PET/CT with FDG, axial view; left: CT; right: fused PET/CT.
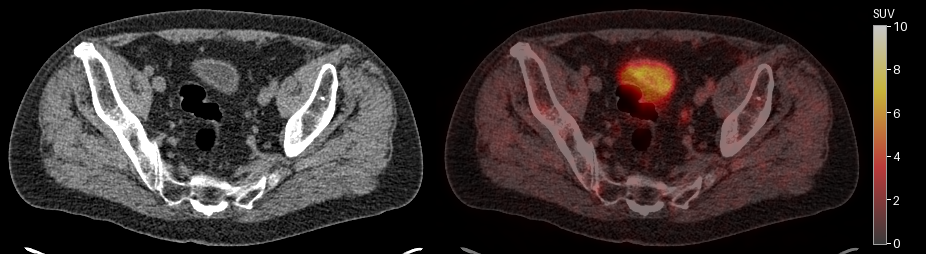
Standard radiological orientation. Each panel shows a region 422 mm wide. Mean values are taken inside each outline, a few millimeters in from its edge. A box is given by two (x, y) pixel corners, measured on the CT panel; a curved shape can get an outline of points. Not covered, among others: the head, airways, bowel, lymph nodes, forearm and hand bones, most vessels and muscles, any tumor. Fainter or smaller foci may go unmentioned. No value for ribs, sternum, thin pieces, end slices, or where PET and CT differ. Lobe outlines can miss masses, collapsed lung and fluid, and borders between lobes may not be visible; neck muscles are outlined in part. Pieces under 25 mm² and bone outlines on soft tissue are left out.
The slice passes through the pelvis.
| Structure | Location | Uptake |
|---|---|---|
| bladder | (192, 61)-(237, 90) | SUV up to 6.9 here |
| left iliac artery | (269, 78)-(278, 91) | - |
| right iliac artery | (145, 66)-(153, 75) | - |
| left iliac vein | (259, 86)-(273, 105) | - |
| right iliac vein | (152, 75)-(165, 91) | - |
| left gluteus maximus | (256, 163)-(378, 219) | mean SUV 0.7 |
| right gluteus maximus | (46, 155)-(164, 216) | mean SUV 0.6 |
| left gluteus medius | (299, 83)-(390, 168) | mean SUV 0.9 |
| right gluteus medius | (42, 75)-(124, 165) | mean SUV 0.9 |
| left gluteus minimus | outline (348, 73) (358, 73) (367, 81) (367, 86) (359, 95) (350, 117) (328, 139) (314, 145) (316, 136) (339, 111) (343, 78) | mean SUV 0.7 |
| right gluteus minimus | outline (74, 63) (78, 64) (84, 76) (91, 106) (110, 127) (116, 142) (109, 142) (95, 131) (75, 105) (68, 82) (68, 69) | mean SUV 0.8 |
| left iliopsoas muscle | outline (331, 50) (341, 52) (339, 59) (325, 63) (316, 73) (305, 99) (293, 111) (283, 112) (276, 99) (282, 81) (306, 61) | mean SUV 0.8 |
| right iliopsoas muscle | (102, 50)-(150, 112) | mean SUV 0.9 |
| left iliac bone | (285, 64)-(336, 155) and (269, 175)-(276, 183) | mean SUV 1.0 |
| right iliac bone | outline (82, 43) (91, 43) (104, 58) (119, 97) (138, 118) (145, 137) (155, 147) (156, 182) (155, 177) (148, 185) (143, 180) (114, 130) (95, 109) (85, 64) (74, 52) (75, 47) | mean SUV 1.0 |
| sacrum | outline (159, 156) (168, 177) (177, 183) (187, 184) (192, 178) (205, 177) (248, 189) (264, 178) (264, 189) (261, 196) (251, 201) (251, 208) (236, 205) (232, 202) (237, 199) (236, 195) (228, 194) (225, 198) (227, 206) (221, 211) (212, 211) (208, 216) (197, 211) (188, 199) (169, 205) (160, 194) | mean SUV 0.6 |